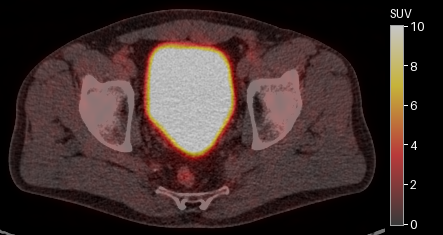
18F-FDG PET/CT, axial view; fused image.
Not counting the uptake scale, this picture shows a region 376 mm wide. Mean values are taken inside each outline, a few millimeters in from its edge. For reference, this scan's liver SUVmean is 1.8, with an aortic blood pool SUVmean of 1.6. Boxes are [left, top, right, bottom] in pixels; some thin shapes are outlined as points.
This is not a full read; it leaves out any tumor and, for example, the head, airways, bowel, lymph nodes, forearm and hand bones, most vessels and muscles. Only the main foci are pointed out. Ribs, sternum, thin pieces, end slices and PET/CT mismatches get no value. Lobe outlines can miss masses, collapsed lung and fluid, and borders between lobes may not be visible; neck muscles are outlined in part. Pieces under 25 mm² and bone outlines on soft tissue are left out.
The slice passes through the pelvis.
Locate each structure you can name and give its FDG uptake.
On this slice:
- Bladder: [144, 42, 234, 139]; peak above the display maximum of SUV 10
- Left external iliac or femoral artery: [246, 51, 259, 60]
- Right external iliac or femoral artery: [114, 54, 124, 62]
- Left external iliac or femoral vein: [237, 58, 250, 77]
- Right external iliac or femoral vein: [123, 60, 136, 76]
- Left gluteus maximus: [215, 143, 361, 213]; mean SUV 0.5
- Right gluteus maximus: [24, 143, 165, 213]; mean SUV 0.5
- Left gluteus medius: [294, 72, 350, 153]; mean SUV 0.7
- Right gluteus medius: [26, 81, 68, 154]; mean SUV 0.7
- Left gluteus minimus: outline 311,69 317,72 314,80 319,101 316,116 301,136 286,143 305,103; mean SUV 0.8
- Right gluteus minimus: outline 61,81 67,84 77,114 94,142 77,136 58,116; mean SUV 0.8
- Left iliopsoas muscle: [251, 43, 305, 74]; mean SUV 0.8
- Right iliopsoas muscle: [72, 49, 125, 79]; mean SUV 0.8
- Left iliac bone and acetabulum: [246, 69, 301, 150]; mean SUV 0.9
- Right iliac bone and acetabulum: [80, 75, 133, 151]; mean SUV 0.9
- Sacrum: outline 160,186 178,194 213,192 227,186 228,193 212,197 205,208 200,208 199,200 186,200 181,210 173,197 157,193
Increased uptake in or close to the bladder lies at [145, 43, 234, 157]; peak above the display maximum of SUV 10.